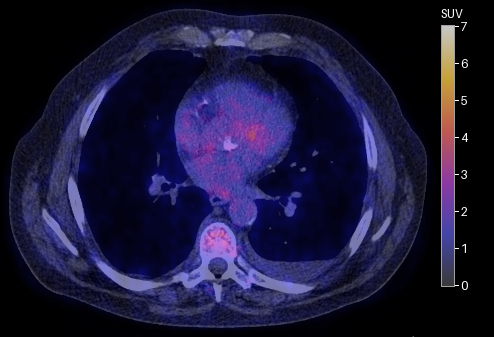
FDG PET/CT, axial view; PET fused with CT.
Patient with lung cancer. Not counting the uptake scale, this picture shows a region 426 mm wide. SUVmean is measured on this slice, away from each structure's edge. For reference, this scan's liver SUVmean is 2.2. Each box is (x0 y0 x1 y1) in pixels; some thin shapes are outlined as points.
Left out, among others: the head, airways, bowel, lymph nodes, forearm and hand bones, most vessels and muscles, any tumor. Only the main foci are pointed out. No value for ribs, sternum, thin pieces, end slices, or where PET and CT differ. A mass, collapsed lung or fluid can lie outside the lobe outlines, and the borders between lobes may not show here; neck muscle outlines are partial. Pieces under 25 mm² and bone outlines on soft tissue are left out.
Thoracic level.
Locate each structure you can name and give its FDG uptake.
[{"structure": "left lower lobe", "location": "(249 180 360 260)", "uptake": "SUVmean 0.6, well below the liver"}, {"structure": "right lower lobe", "location": "(79 154 211 276)", "uptake": "SUVmean 0.5, well below the liver"}, {"structure": "right middle lobe", "location": "(83 51 205 172)", "uptake": "SUVmean 0.4, well below the liver"}, {"structure": "left upper lobe", "location": "(250 56 366 199)", "uptake": "SUVmean 0.5, well below the liver"}, {"structure": "myocardium", "location": "(238 100 295 158)", "uptake": "SUVmean 1.7, below the liver"}, {"structure": "left atrium", "location": "(189 146 259 193)", "uptake": "SUVmean 1.8, below the liver"}, {"structure": "right atrium", "location": "(172 97 203 152)", "uptake": "SUVmean 1.8, below the liver"}, {"structure": "left ventricle", "location": "(236 128 252 148)"}, {"structure": "right ventricle", "location": "(209 79 268 122)", "uptake": "SUVmean 1.6, below the liver"}, {"structure": "aorta", "location": "(229 197 257 225) and (204 120 226 148)", "uptake": "SUVmean 1.8, below the liver"}, {"structure": "left deep back muscles", "location": "(224 283 272 305)", "uptake": "SUVmean 0.7"}, {"structure": "right deep back muscles", "location": "(163 283 211 304)", "uptake": "SUVmean 0.8"}, {"structure": "left scapula", "location": "(373 218 389 239)"}, {"structure": "right scapula", "location": "outline 44,211 58,224 74,247 75,253 68,248 45,220"}, {"structure": "sternum", "location": "(215 31 245 45)"}, {"structure": "vertebrae (parts of two levels)", "location": "(183 223 249 287) and (213 283 220 298)", "uptake": "SUVmean 2.3"}, {"structure": "right ribs", "location": "outline 101,91 103,91 103,96 95,109 85,135 81,136 79,135 79,129 86,116 87,109 and (69 177 83 233) and outline 101,263 115,273 133,280 165,284 146,289 130,289 107,275 and (172 271 186 281)"}, {"structure": "left ribs", "location": "(364 120 376 170) and outline 367,211 371,211 368,227 356,250 349,256 350,240 and outline 238,257 269,279 309,286 309,289 284,292 253,282 248,272 238,264"}]